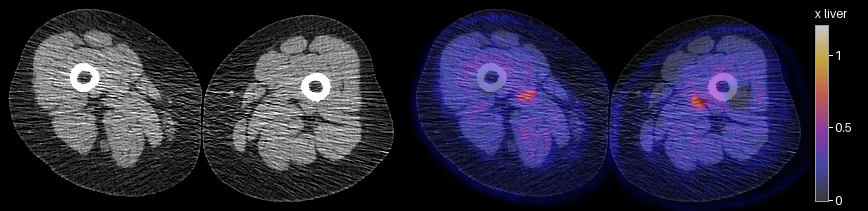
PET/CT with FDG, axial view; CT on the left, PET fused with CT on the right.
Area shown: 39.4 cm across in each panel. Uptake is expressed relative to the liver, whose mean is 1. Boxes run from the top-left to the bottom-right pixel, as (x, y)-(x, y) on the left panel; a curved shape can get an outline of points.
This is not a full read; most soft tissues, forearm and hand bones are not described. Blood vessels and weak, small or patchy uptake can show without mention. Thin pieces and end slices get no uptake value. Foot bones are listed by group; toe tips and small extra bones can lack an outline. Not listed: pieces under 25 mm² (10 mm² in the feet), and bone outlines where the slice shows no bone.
Thighs.
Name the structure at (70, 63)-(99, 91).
Right femur, about 0.2 x liver.
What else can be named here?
Left femur: (301, 72)-(330, 101); about 0.3 x liver